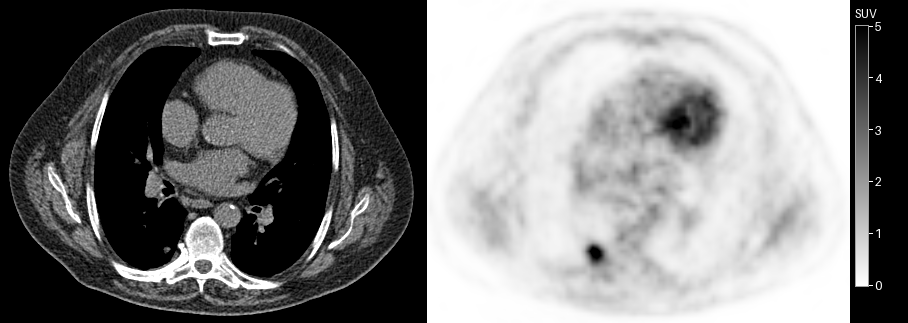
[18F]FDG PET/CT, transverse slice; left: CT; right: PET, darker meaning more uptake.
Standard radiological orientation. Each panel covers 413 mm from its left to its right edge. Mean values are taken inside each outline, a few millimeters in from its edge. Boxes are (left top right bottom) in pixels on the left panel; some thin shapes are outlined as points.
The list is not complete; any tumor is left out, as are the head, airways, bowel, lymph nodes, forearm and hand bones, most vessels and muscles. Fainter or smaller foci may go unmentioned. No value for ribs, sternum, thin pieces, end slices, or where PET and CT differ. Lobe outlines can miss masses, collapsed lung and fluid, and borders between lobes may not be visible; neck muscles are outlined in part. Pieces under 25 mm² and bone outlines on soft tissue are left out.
The slice passes through the chest.
Left lower lobe, (232 194 324 276), SUVmean about 0.4. Right lower lobe, (96 185 186 269), SUVmean about 0.5. The right middle lobe is at (95 47 198 189), SUVmean about 0.4. Left upper lobe (252 51 331 204): SUVmean about 0.5. Myocardium, (235 84 300 159), SUVmean about 3.2. Left atrium (185 148 246 190): SUVmean about 1.6. The right atrium is at (161 99 198 144), SUVmean about 1.7. Left ventricle at (264 102 283 136) and (233 122 241 139). Right ventricle, (193 62 271 113), SUVmean about 1.7. The aorta is at (201 114 231 146) and (213 202 241 227), SUVmean about 1.8. Pulmonary artery at (264 211 272 223). Left deep back muscles, (207 281 244 298), SUVmean about 0.7. Right deep back muscles, (158 279 195 295), SUVmean about 0.8. Left scapula at (330 196 368 247). Right scapula: outline 49,169 58,177 79,221 70,215 63,195 50,181. Sternum: (208 31 244 45). The vertebrae (parts of two levels) are at (201 217 220 233) and outline 199,219 192,227 192,238 196,242 211,241 215,247 219,244 220,234 221,249 217,254 218,266 231,277 237,286 230,286 215,276 204,278 194,275 184,276 174,283 168,283 168,277 190,260 190,250 185,237 190,227 and (198 279 204 290), SUVmean about 1.4. The right ribs are at (91 96 106 149) and (87 188 100 240) and outline 180,245 187,260 166,278 158,281 136,280 116,269 115,265 138,271 160,270 180,256. Left ribs: (332 124 337 170) and (307 211 331 260) and outline 222,255 242,274 256,280 271,282 275,286 245,287 222,267.
A focus of increased uptake lies in the right lung field, in or next to the right lower lobe, at (160 244 176 263); peak over SUV 5, where the scale ends.